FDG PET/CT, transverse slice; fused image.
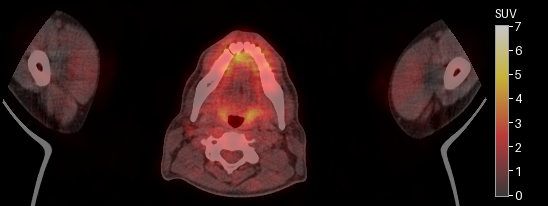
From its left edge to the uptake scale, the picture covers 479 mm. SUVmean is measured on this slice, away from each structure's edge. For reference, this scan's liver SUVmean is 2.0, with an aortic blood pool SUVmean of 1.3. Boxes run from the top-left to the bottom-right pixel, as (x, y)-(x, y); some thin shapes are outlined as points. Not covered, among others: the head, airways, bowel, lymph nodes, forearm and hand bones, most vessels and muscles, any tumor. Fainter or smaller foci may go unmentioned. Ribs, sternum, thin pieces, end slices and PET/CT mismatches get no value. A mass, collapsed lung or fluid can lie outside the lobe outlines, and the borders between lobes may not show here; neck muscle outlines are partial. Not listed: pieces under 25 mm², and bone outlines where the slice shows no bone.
Level of the upper cervical spine.
Left humerus, (443, 57)-(469, 89), SUVmean 0.9. Right humerus (28, 50)-(50, 85): SUVmean 0.8. Cervical vertebra, (202, 133)-(258, 172), SUVmean 1.5.
A focus of increased uptake lies at the level of the upper neck, over 4 cm in front of the spine, at (215, 41)-(271, 76); peak SUV 4.8 in this picture. A focus of increased uptake lies at the level of the upper neck, left of the midline, in front of the spine, at (243, 107)-(263, 123); peak SUV 4.2 in this picture. There is a focus of increased uptake at the level of the upper neck, near the midline, in front of the spine (peak SUV 3.8 in this picture), at (218, 106)-(233, 121).